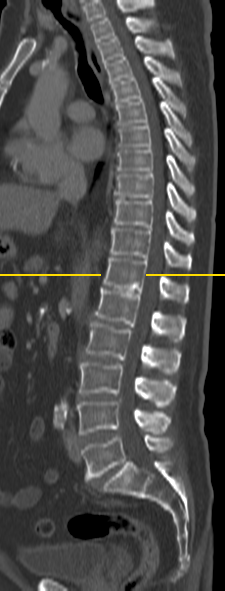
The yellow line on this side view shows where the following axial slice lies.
Level: T12.
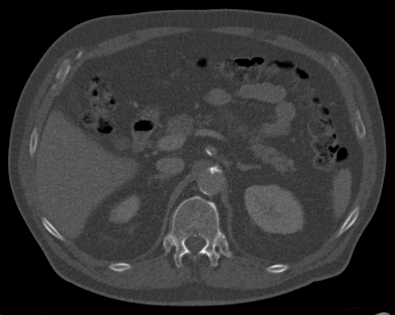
CT, axial slice, bone window.
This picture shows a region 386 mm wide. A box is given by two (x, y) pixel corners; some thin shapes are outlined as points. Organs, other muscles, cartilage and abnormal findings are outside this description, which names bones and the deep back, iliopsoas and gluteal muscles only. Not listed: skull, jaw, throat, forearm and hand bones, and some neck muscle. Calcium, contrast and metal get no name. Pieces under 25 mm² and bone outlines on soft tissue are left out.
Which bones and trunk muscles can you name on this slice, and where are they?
The T12 vertebra is at (171, 195)-(219, 267). The left 9th rib is at (355, 113)-(364, 136). Left 10th rib at (339, 206)-(358, 234). Left 11th rib at (268, 265)-(288, 271). The left 12th rib is at (218, 238)-(231, 257). Right 9th rib at (29, 128)-(36, 153). The right 10th rib is at (41, 217)-(62, 239). Right 11th rib at (109, 263)-(130, 270). The right 12th rib is at (164, 239)-(171, 253). The left deep back muscles are at (200, 261)-(267, 287). Right deep back muscles at (115, 261)-(188, 285).